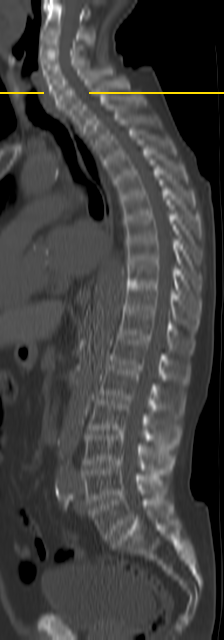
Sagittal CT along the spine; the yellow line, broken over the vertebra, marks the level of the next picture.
The slice is at C6.
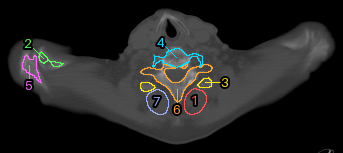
Axial CT, bone window.
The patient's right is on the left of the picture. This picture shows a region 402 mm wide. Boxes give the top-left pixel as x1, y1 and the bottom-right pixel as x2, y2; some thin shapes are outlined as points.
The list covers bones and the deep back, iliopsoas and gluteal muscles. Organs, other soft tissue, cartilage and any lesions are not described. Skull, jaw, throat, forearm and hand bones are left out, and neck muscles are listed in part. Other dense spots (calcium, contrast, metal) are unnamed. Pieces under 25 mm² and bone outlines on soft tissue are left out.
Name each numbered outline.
1: left deep back muscles
2: right clavicle
3: T1 vertebra
4: C6 vertebra
5: right scapula
6: C7 vertebra
7: right deep back muscles
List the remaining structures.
Left clavicle: x1=289 y1=42 x2=300 y2=46
Left scapula: x1=315 y1=46 x2=323 y2=51